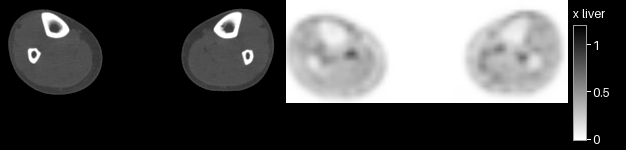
PET/CT with FDG, transverse slice (bone window); left: CT; right: PET, darker meaning more uptake.
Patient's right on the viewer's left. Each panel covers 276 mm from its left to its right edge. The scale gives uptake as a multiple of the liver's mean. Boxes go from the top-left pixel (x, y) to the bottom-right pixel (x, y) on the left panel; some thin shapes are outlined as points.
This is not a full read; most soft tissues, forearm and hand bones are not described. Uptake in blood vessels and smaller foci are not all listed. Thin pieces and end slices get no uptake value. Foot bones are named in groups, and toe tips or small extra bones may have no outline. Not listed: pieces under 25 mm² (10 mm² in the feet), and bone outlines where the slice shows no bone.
The slice passes through the lower legs.
Left fibula at (241, 49) to (253, 65). Right fibula: (27, 47) to (40, 63). Left tibia (213, 11) to (242, 39): mean uptake 0.2 times the liver's. Right tibia, (40, 11) to (69, 39), mean uptake 0.3 times the liver's.